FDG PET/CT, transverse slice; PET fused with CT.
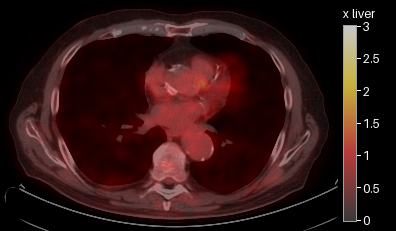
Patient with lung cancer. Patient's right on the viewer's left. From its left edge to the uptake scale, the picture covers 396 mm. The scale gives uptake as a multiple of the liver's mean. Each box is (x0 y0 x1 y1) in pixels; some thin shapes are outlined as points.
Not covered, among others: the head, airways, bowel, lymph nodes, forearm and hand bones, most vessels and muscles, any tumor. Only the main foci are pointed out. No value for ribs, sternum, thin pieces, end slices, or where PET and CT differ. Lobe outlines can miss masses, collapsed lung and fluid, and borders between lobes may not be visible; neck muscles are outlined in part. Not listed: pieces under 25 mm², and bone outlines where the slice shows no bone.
Chest.
On this slice:
- Lower lobe of the left lung: (190 124 276 192); about 0.3 x liver
- Lower lobe of the right lung: (57 91 165 184); about 0.3 x liver
- Middle lobe of the right lung: (61 35 171 114); about 0.2 x liver
- Upper lobe of the left lung: (193 34 284 137); about 0.3 x liver
- Upper lobe of the right lung: (131 35 171 44)
- Heart muscle: (208 78 227 96)
- Left atrium: (152 99 203 129); about 0.8 x liver
- Right atrium: (142 59 164 95); about 0.7 x liver
- Right ventricle: (190 56 214 81); about 0.7 x liver
- Aorta: (181 130 212 161) and (167 70 193 93); about 0.8 x liver
- Left paraspinal muscles: (172 196 206 210); about 0.4 x liver
- Right paraspinal muscles: (130 194 162 208); about 0.4 x liver
- Left scapula: (280 132 309 165)
- Right scapula: outline 28,121 37,132 48,152 62,162 65,167 53,161 48,156 42,144 27,133 26,124
- Sternum: (164 24 194 36)
- Vertebrae (parts of three levels): (159 145 176 151) and (154 151 183 180) and (147 185 187 198) and (163 201 169 209)
- Right ribs: (61 45 79 65) and (51 91 58 114) and outline 62,139 74,162 75,172 80,180 67,164 61,152 59,140
- Left ribs: (271 53 284 73) and (285 89 291 109) and (271 132 284 163)